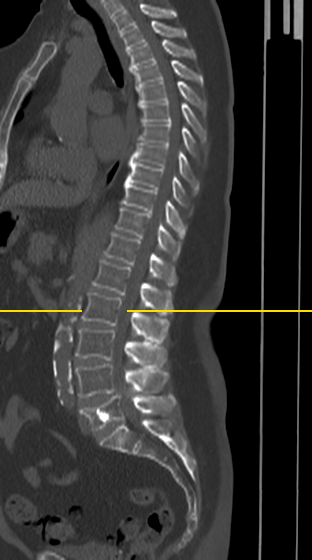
The yellow line on this side view shows where the following axial slice lies.
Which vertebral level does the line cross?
The line runs through the body of L2.
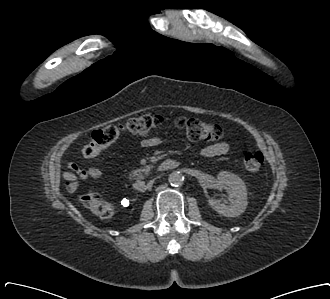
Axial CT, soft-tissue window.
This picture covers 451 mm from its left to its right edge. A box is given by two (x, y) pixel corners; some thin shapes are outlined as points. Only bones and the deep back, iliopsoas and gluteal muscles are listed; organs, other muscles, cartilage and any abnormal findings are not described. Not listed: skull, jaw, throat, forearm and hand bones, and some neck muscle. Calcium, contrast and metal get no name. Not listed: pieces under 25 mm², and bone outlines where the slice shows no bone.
Labeled structures:
Part of L1: (168, 239)-(178, 253) and (161, 226)-(169, 233) and (176, 225)-(182, 232)
L2 vertebra: outline (167, 190) (175, 191) (182, 196) (185, 218) (199, 224) (190, 223) (189, 230) (184, 232) (182, 226) (176, 224) (178, 216) (173, 212) (168, 212) (163, 217) (166, 224) (161, 227) (161, 234) (154, 232) (152, 226) (144, 227) (157, 218) (157, 196)
Left 12th rib: (231, 227)-(239, 231)
Right 12th rib: (110, 231)-(118, 234)
Left deep back muscles: (179, 226)-(227, 259)
Right deep back muscles: (118, 231)-(166, 260)
Left psoas: (187, 198)-(198, 216)
Right psoas: (142, 199)-(152, 220)